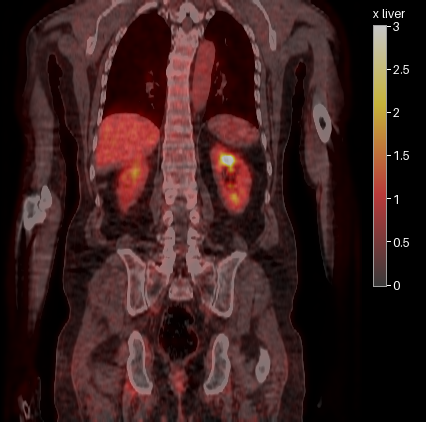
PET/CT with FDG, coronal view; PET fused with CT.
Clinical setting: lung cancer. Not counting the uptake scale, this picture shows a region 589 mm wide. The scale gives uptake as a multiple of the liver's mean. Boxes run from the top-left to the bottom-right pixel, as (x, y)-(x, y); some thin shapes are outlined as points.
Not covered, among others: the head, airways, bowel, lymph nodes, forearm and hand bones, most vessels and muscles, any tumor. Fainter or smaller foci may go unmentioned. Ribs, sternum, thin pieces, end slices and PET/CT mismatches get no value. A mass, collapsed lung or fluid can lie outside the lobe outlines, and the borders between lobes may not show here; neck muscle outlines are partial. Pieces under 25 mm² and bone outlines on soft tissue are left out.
The plane lies in the back part of the trunk.
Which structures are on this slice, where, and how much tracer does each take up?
| Structure | Location | Uptake |
|---|---|---|
| left kidney | (210, 147)-(251, 215) | about 1.2 x liver |
| right kidney | (116, 163)-(148, 212) | about 1.2 x liver |
| liver | (95, 113)-(160, 174) | mean uptake on this slice 1.0 times the whole liver's mean |
| lower lobe of the left lung | (203, 56)-(258, 127) | about 0.3 x liver |
| lower lobe of the right lung | (103, 50)-(168, 127) | about 0.4 x liver |
| middle lobe of the right lung | (108, 81)-(113, 87) | - |
| upper lobe of the left lung | (205, 13)-(254, 87) | about 0.2 x liver |
| upper lobe of the right lung | (108, 13)-(170, 80) | about 0.3 x liver |
| spleen | (208, 113)-(257, 146) | about 0.6 x liver |
| aorta | (192, 41)-(215, 112) | about 0.7 x liver |
| left paraspinal muscles | (191, 0)-(204, 8) | - |
| right paraspinal muscles | (169, 0)-(181, 8) | - |
| left gluteus maximus | (260, 316)-(283, 365) and (242, 406)-(259, 421) | about 0.2 x liver |
| right gluteus maximus | (74, 309)-(101, 393) and (92, 397)-(113, 421) | about 0.3 x liver |
| left gluteus medius | (236, 263)-(268, 327) | about 0.2 x liver |
| right gluteus medius | (89, 253)-(124, 318) | about 0.3 x liver |
| left psoas muscle | (201, 184)-(212, 224) | about 0.2 x liver |
| right psoas muscle | (150, 178)-(160, 218) | - |
| left iliac bone | (211, 250)-(246, 318) | about 0.2 x liver |
| left pelvic bone | (203, 334)-(229, 393) | about 0.2 x liver |
| right iliac bone | (117, 247)-(146, 315) | about 0.3 x liver |
| right pelvic bone | (127, 331)-(151, 393) | about 0.2 x liver |
| sacrum | (188, 263)-(215, 308) and (145, 259)-(171, 305) and (169, 275)-(192, 299) | about 0.3 x liver |
| left femur | (256, 350)-(269, 383) | - |
| left humerus | (314, 103)-(330, 143) | about 0.1 x liver |
| right humerus | (39, 188)-(51, 212) | about 0.1 x liver |
| left scapula | outline (253, 0) (259, 0) (260, 5) (269, 19) (270, 27) (275, 31) (275, 49) (271, 49) (269, 43) (269, 25) (267, 19) (262, 9) (259, 8) | - |
| right scapula | outline (111, 0) (124, 0) (124, 2) (118, 2) (117, 5) (110, 9) (107, 15) (103, 15) (99, 19) (96, 43) (93, 52) (89, 55) (87, 52) (88, 38) (94, 37) (97, 19) (101, 13) (105, 13) (106, 9) (109, 8) | - |
| vertebrae (parts of 16 levels) | (163, 0)-(168, 5) and (180, 0)-(197, 15) and (168, 9)-(183, 21) and (191, 13)-(202, 21) and (174, 28)-(197, 46) and (173, 44)-(195, 58) and (171, 56)-(190, 71) and (168, 72)-(187, 83) and (168, 84)-(187, 99) and (167, 100)-(189, 115) and (165, 116)-(191, 130) and (163, 131)-(193, 146) and (161, 150)-(195, 168) and (163, 169)-(195, 187) and (165, 191)-(196, 205) and (189, 209)-(198, 221) and (163, 213)-(172, 224) and (157, 234)-(173, 243) and (188, 234)-(203, 243) and (154, 244)-(174, 265) and (186, 244)-(210, 265) | about 0.5 x liver |
| right ribs | (136, 3)-(156, 15) and (159, 9)-(168, 18) and (172, 25)-(178, 33) and (116, 28)-(125, 40) and (109, 47)-(115, 55) and (105, 63)-(110, 71) and (102, 75)-(106, 87) and (100, 91)-(105, 102) and (97, 109)-(101, 124) and (93, 138)-(96, 149) and (90, 166)-(94, 180) and (95, 197)-(98, 205) | - |
| left ribs | (219, 0)-(232, 12) and (205, 9)-(213, 18) and (245, 25)-(253, 40) and (199, 25)-(203, 33) and (252, 44)-(258, 55) and (255, 59)-(260, 71) and (254, 75)-(259, 83) and (254, 91)-(259, 102) and (257, 109)-(260, 124) and (262, 134)-(265, 149) and (268, 163)-(271, 174) and (265, 191)-(269, 202) | - |
On PET there is increased uptake at (221, 153)-(234, 168), in or next to the left kidney (peak above the display maximum of 3 x liver).